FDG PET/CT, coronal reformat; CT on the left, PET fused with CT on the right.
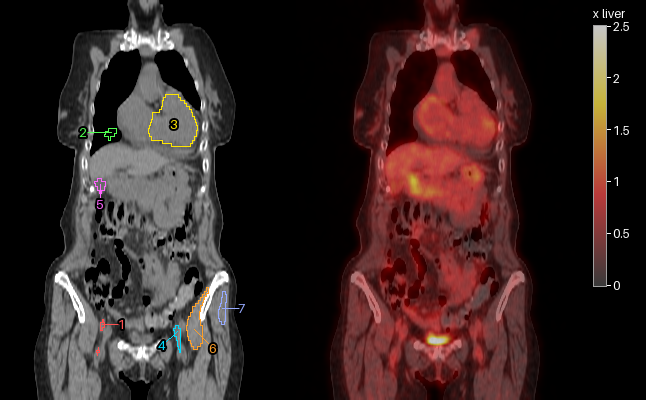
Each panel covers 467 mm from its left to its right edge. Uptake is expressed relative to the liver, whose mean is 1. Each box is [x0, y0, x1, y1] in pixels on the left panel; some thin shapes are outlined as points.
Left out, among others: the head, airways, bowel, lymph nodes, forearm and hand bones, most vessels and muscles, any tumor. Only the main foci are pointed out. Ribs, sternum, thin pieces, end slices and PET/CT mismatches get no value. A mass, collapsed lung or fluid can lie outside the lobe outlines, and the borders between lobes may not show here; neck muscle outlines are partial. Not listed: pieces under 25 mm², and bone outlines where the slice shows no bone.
The plane lies in the front part of the trunk.
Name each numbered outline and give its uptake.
1: right iliac or femoral artery
2: right lower lobe
3: right ventricle, mean uptake 0.8 times the liver's
4: left external iliac or femoral vein
5: gallbladder
6: left iliopsoas, mean uptake 0.4 times the liver's
7: left gluteus medius
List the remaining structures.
Urinary bladder: [130, 331, 152, 346]; peak above 2.5 times the liver's mean, the top of the scale
Liver: [89, 144, 168, 180]; mean uptake on this slice 0.9 times the whole liver's mean
Right middle lobe: [91, 94, 127, 152]; mean uptake 0.2 times the liver's
Left upper lobe: [155, 50, 200, 108]; mean uptake 0.2 times the liver's
Right upper lobe: [97, 50, 140, 96]; mean uptake 0.2 times the liver's
Stomach: [111, 162, 188, 199]; mean uptake 1.1 times the liver's
Right atrium: [120, 94, 151, 136]; mean uptake 0.9 times the liver's
Aorta: [138, 62, 158, 99]; mean uptake 0.8 times the liver's
Left external iliac or femoral artery: [179, 319, 184, 333]
Left femoral artery: [181, 344, 184, 352]
Right external iliac or femoral vein: [103, 325, 110, 343]
Pulmonary artery: [167, 91, 174, 93]
Right gluteus medius: [51, 297, 62, 330]; mean uptake 0.4 times the liver's
Left gluteus minimus: [209, 291, 220, 324]; mean uptake 0.3 times the liver's
Right gluteus minimus: [61, 287, 73, 327]; mean uptake 0.5 times the liver's
Right iliopsoas: [78, 297, 98, 352]; mean uptake 0.5 times the liver's
Left ilium: outline 218,272 225,272 227,280 222,280 215,287 204,318 201,321 200,312 203,303; mean uptake 0.5 times the liver's
Left pubic bone: [143, 341, 164, 358]; mean uptake 0.6 times the liver's
Right ilium: outline 59,272 64,272 68,278 72,290 82,306 84,321 79,321 77,309 73,305 66,287 55,280; mean uptake 0.6 times the liver's
Right pubic bone: [118, 344, 141, 358]
Left clavicle: [157, 31, 167, 43]
Right clavicle: [124, 31, 137, 43]
Sternum: [132, 37, 159, 49]
Right ribs: [106, 62, 108, 68] and [97, 81, 99, 90] and [91, 106, 93, 111] and [89, 125, 93, 133] and [86, 141, 90, 149] and [82, 159, 86, 168] and [83, 178, 93, 190]
Left ribs: [184, 59, 186, 65] and [195, 81, 197, 90] and [201, 100, 204, 108] and [202, 122, 207, 130] and [200, 141, 206, 152] and [203, 159, 208, 171]